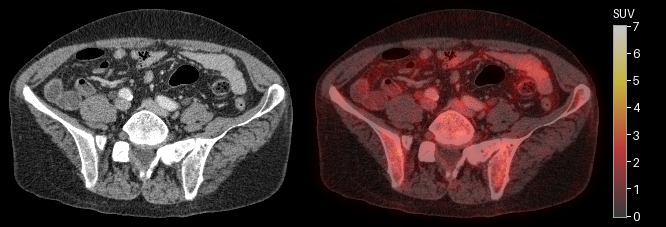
PET/CT with FDG, axial view; left: CT; right: fused PET/CT.
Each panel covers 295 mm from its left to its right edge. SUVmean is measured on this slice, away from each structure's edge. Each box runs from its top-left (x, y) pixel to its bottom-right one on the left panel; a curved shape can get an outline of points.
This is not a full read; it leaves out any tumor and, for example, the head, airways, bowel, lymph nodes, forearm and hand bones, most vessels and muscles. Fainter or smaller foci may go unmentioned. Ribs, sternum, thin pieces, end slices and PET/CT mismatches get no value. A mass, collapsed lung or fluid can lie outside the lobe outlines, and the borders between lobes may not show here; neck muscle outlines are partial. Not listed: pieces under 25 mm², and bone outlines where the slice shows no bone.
Pelvis.
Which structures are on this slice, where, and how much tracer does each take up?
[{"structure": "left iliac artery", "location": "(158, 96) to (178, 110)"}, {"structure": "right iliac artery", "location": "(118, 88) to (131, 99)"}, {"structure": "left iliac vein", "location": "(142, 99) to (169, 118)"}, {"structure": "right iliac vein", "location": "(115, 99) to (129, 110)"}, {"structure": "left deep back muscles", "location": "(145, 170) to (178, 202)", "uptake": "SUVmean about 0.7"}, {"structure": "right deep back muscles", "location": "(99, 163) to (137, 198)", "uptake": "SUVmean about 0.7"}, {"structure": "left gluteus maximus", "location": "(205, 170) to (234, 190)"}, {"structure": "left gluteus medius", "location": "outline (276, 106) (283, 108) (283, 115) (263, 144) (224, 169) (208, 172) (210, 157) (225, 137) (261, 119)", "uptake": "SUVmean about 0.7"}, {"structure": "right gluteus medius", "location": "outline (30, 108) (54, 120) (69, 134) (77, 149) (77, 164) (70, 161) (61, 146) (35, 121)", "uptake": "SUVmean about 0.6"}, {"structure": "left iliopsoas", "location": "outline (262, 99) (260, 107) (248, 118) (212, 135) (199, 135) (201, 127) (187, 127) (181, 119) (182, 111) (190, 103) (201, 103) (211, 114) (209, 119) (215, 120) (249, 111)", "uptake": "SUVmean about 0.7"}, {"structure": "right psoas", "location": "(81, 96) to (114, 124)", "uptake": "SUVmean about 0.9"}, {"structure": "right iliacus", "location": "(51, 108) to (81, 127)"}, {"structure": "left ilium", "location": "outline (273, 83) (281, 86) (283, 97) (263, 115) (245, 125) (231, 127) (211, 146) (203, 163) (197, 191) (192, 199) (187, 199) (182, 183) (182, 163) (195, 148) (196, 139) (212, 139) (230, 125) (254, 116) (267, 99)", "uptake": "SUVmean about 2.2"}, {"structure": "right ilium", "location": "outline (25, 86) (42, 105) (94, 138) (97, 181) (92, 188) (85, 185) (75, 139) (57, 119) (41, 112) (25, 98)", "uptake": "SUVmean about 2.2"}, {"structure": "sacrum", "location": "outline (188, 139) (193, 139) (195, 145) (180, 159) (168, 162) (159, 158) (151, 175) (140, 176) (139, 170) (147, 172) (161, 146) and (114, 142) to (127, 154) and (96, 136) to (106, 149)", "uptake": "SUVmean about 1.6"}, {"structure": "vertebra", "location": "(124, 111) to (167, 144) and (116, 154) to (127, 161)", "uptake": "SUVmean about 2.4"}]